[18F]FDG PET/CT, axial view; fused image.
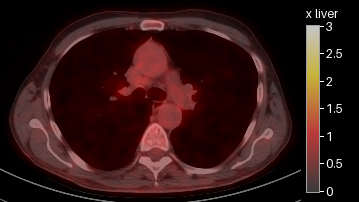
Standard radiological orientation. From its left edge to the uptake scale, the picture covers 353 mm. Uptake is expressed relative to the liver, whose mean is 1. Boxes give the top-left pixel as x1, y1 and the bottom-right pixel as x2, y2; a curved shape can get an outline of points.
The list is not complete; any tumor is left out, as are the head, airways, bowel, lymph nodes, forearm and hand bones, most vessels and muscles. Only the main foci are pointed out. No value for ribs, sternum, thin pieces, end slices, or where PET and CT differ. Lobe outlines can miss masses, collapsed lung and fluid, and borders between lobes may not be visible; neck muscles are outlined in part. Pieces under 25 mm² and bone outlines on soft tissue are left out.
The slice passes through the chest.
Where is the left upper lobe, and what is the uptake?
At x1=153 y1=31 x2=256 y2=140; mean uptake 0.2 times the liver's.
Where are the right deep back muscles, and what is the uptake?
At x1=127 y1=166 x2=151 y2=181; mean uptake 0.4 times the liver's.
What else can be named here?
Right lower lobe: x1=83 y1=100 x2=150 y2=168; mean uptake 0.3 times the liver's
Left scapula: x1=233 y1=128 x2=272 y2=167
Right upper lobe: x1=50 y1=29 x2=150 y2=157; mean uptake 0.3 times the liver's
Vertebrae (parts of two levels): x1=141 y1=124 x2=168 y2=150 and x1=142 y1=157 x2=149 y2=160 and outline 141,158 152,163 160,163 168,158 170,161 155,177 153,172 140,162; mean uptake 0.8 times the liver's
Sternum: x1=140 y1=20 x2=163 y2=29
Left deep back muscles: x1=161 y1=165 x2=184 y2=180; mean uptake 0.4 times the liver's
Pulmonary artery: x1=168 y1=74 x2=192 y2=108
Left ribs: x1=207 y1=29 x2=229 y2=39 and x1=252 y1=55 x2=261 y2=72 and x1=257 y1=84 x2=262 y2=104 and x1=242 y1=121 x2=254 y2=145 and x1=188 y1=168 x2=217 y2=173
Aorta: x1=134 y1=43 x2=167 y2=76 and x1=157 y1=104 x2=181 y2=129; mean uptake 0.7 times the liver's
Right scapula: outline 32,119 36,119 41,123 47,133 51,150 59,158 69,163 70,166 58,159 48,149 45,133 39,127 30,125
Left lower lobe: x1=170 y1=113 x2=238 y2=167; mean uptake 0.3 times the liver's
Right ribs: x1=63 y1=35 x2=88 y2=54 and x1=45 y1=91 x2=49 y2=110 and x1=50 y1=121 x2=60 y2=140 and x1=69 y1=152 x2=88 y2=170